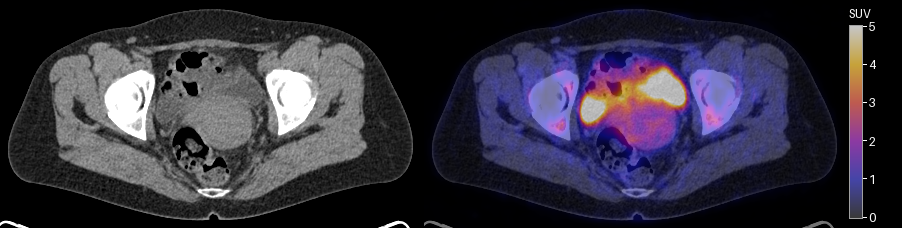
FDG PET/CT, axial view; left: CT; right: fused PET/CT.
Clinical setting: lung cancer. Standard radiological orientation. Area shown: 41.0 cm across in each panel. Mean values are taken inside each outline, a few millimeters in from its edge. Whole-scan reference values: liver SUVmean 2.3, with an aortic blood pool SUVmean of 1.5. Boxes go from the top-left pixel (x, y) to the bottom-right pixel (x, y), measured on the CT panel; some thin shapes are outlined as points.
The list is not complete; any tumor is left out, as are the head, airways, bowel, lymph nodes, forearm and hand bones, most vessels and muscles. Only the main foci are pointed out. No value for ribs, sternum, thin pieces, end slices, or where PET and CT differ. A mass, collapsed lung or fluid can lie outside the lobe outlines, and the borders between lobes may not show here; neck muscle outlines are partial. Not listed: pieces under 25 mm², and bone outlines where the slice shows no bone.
Pelvic level.
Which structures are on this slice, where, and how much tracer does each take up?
The urinary bladder is at (208, 68) to (262, 103) and (177, 102) to (186, 106), peak over SUV 5, where the scale ends. Left external iliac or femoral artery: (270, 50) to (277, 57). Right external iliac or femoral artery at (133, 53) to (140, 60). Left external iliac or femoral vein: (258, 55) to (271, 69). Right external iliac or femoral vein at (141, 58) to (151, 67). The left gluteus maximus is at (243, 121) to (362, 195), SUVmean about 0.5. The right gluteus maximus is at outline (64, 127) (143, 153) (185, 184) (191, 197) (188, 200) (170, 197) (134, 181) (69, 160) (61, 144), SUVmean about 0.5. Left gluteus medius, (321, 62) to (359, 127), SUVmean about 0.6. The right gluteus medius is at (53, 78) to (85, 127), SUVmean about 0.6. The left gluteus minimus is at (312, 64) to (334, 118), SUVmean about 0.8. Right gluteus minimus, (81, 92) to (109, 124), SUVmean about 0.7. Left iliopsoas, (275, 41) to (316, 69), SUVmean about 0.6. Right iliopsoas, (96, 48) to (134, 72), SUVmean about 0.5. The left ilium and acetabulum are at (266, 70) to (314, 134), SUVmean about 1.6. Right hip bone around the acetabulum, (110, 70) to (154, 140), SUVmean about 1.4. Coccyx or lowest sacrum: (200, 189) to (228, 197). Left femur (281, 79) to (310, 108): SUVmean about 0.8. Right femur (104, 81) to (141, 115): SUVmean about 0.6.
On PET there is increased uptake at (194, 91) to (202, 100) and (212, 69) to (261, 105), in or next to the urinary bladder (brightest of these: peak over SUV 5, where the scale ends).
There is increased uptake at (157, 95) to (182, 122) (peak over SUV 5, where the scale ends).